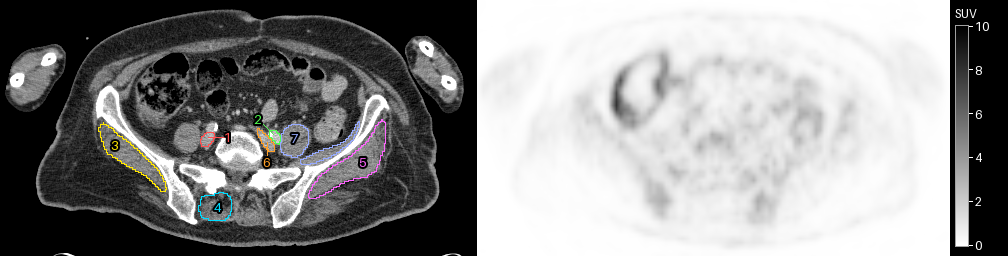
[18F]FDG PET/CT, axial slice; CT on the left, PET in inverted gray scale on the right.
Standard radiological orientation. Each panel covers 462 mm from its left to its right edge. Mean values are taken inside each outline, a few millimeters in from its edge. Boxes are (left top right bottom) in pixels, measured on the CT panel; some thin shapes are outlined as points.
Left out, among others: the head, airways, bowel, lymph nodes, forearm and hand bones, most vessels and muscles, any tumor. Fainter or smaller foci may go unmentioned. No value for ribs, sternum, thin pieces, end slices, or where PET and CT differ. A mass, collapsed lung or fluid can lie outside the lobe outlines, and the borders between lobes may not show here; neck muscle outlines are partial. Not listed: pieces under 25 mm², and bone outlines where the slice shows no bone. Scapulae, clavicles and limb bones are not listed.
Pelvis.
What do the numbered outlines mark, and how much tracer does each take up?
1: right iliac vein
2: left iliac artery
3: right gluteus medius, SUVmean 0.7
4: right deep back muscles, SUVmean 0.6
5: left gluteus medius, SUVmean 0.7
6: left iliac vein
7: left psoas and iliacus, SUVmean 1.1
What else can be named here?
Right iliac artery: (206 122 217 131)
Left deep back muscles: (240 195 267 224); SUVmean 0.7
Left gluteus maximus: (303 190 354 221); SUVmean 0.4
Right gluteus maximus: (138 185 165 209)
Right psoas: (174 124 200 151); SUVmean 1.2
Right iliacus: (140 138 174 158)
Left hip bone: outline 372,95 382,96 387,107 380,110 370,131 351,151 314,176 303,193 296,217 275,228 272,205 297,184 304,168 328,161 354,140 363,120 366,101; SUVmean 1.9
Right hip bone: outline 106,85 113,85 119,95 120,115 128,129 152,152 173,162 174,174 193,198 194,223 178,217 167,204 169,188 157,164 105,118 97,115 98,95; SUVmean 2.0
Sacrum: (249 167 300 187) and (180 164 225 186); SUVmean 1.8
Vertebra: (215 133 262 161) and (208 185 216 192); SUVmean 2.4
Further areas of uptake in the abdomen or pelvis: (135 71 156 119) and (178 63 189 95); highest among them: peak SUV 8.0 in this picture.